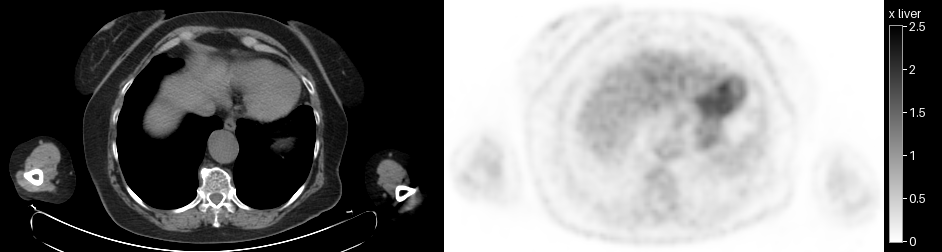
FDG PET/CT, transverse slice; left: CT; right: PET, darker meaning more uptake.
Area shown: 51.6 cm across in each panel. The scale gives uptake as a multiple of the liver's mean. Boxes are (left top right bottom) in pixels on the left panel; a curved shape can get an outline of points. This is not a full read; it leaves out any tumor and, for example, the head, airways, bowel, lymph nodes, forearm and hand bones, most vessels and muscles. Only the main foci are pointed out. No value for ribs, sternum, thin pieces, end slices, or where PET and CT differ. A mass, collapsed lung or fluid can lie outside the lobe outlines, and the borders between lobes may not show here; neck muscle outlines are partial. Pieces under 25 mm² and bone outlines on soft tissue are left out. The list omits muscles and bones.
Level of the lung bases and upper abdomen.
| Structure | Location | Uptake |
|---|---|---|
| liver | (163 56 229 110) and (148 107 159 125) and (161 117 174 127) | - |
| left lower lobe | (234 106 315 207) | mean uptake 0.3 times the liver's |
| right lower lobe | (117 77 221 207) | mean uptake 0.2 times the liver's |
| right middle lobe | (137 55 180 78) | - |
| spleen | (274 139 291 147) | - |
| myocardium | (246 73 300 121) | - |
| left ventricle | (272 81 293 102) | - |
| right ventricle | (231 60 283 89) | mean uptake 0.8 times the liver's |
| aorta | (208 130 238 163) | mean uptake 0.6 times the liver's |
| inferior vena cava | (192 101 214 115) | mean uptake 0.8 times the liver's |